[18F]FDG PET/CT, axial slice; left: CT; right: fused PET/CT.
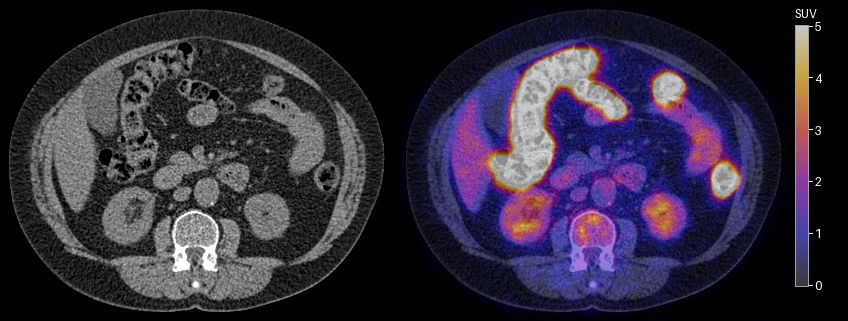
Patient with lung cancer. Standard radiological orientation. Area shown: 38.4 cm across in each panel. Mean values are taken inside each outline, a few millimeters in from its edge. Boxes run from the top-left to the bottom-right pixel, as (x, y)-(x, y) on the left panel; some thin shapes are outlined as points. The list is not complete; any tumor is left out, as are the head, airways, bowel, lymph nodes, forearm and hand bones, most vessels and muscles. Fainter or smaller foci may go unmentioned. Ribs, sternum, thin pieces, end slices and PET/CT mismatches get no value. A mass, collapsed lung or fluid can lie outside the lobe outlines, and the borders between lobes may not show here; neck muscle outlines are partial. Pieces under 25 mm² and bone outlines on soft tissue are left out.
The slice passes through the abdomen.
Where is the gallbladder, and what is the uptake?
At (82, 72)-(120, 134); SUVmean 0.8.
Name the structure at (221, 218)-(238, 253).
Left psoas, SUVmean 1.0.
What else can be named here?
Right kidney: (102, 186)-(154, 244); SUVmean 2.7
Left deep back muscles: (204, 265)-(266, 297); SUVmean 0.5
Aorta: (193, 177)-(218, 205); SUVmean 1.6
Right psoas: (153, 218)-(169, 251); SUVmean 1.0
Left kidney: (244, 192)-(289, 239); SUVmean 2.7
Liver: (52, 89)-(95, 211); SUVmean 1.9
Vertebrae (parts of two levels): (172, 211)-(218, 270) and (181, 262)-(189, 268) and (202, 262)-(209, 268); SUVmean 2.4
Right deep back muscles: (125, 265)-(191, 297); SUVmean 0.7
Pancreas: (170, 151)-(201, 173); SUVmean 1.1
Inferior vena cava: (173, 186)-(191, 200)
There is increased uptake outside the named organs at (256, 72)-(287, 105) and (315, 163)-(342, 197) (brightest of these: peak above SUV 5, the top of the scale). Uptake is also increased at (92, 49)-(229, 189) (peak above SUV 5, the top of the scale).